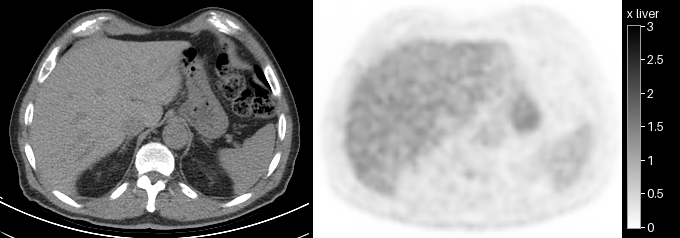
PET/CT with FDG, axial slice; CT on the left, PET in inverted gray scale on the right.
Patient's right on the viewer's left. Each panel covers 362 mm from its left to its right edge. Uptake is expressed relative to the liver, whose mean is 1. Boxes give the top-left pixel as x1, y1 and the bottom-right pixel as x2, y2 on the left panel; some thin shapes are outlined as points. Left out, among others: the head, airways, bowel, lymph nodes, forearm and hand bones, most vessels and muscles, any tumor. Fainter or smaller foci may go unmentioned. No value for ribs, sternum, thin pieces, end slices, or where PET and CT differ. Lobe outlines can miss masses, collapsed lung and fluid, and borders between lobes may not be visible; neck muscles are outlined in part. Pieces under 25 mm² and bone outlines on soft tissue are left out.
Abdomen.
Left adrenal gland: x1=203 y1=140 x2=209 y2=146. Right adrenal gland at x1=119 y1=137 x2=132 y2=151. Liver x1=32 y1=39 x2=189 y2=193: here 1.0 times the whole liver's mean. The left upper lobe is at x1=256 y1=67 x2=269 y2=87. Spleen, x1=219 y1=124 x2=275 y2=193, mean uptake 0.6 times the liver's. The stomach is at x1=179 y1=47 x2=228 y2=138, mean uptake 0.9 times the liver's. The aorta is at x1=162 y1=122 x2=187 y2=148, mean uptake 0.7 times the liver's. Inferior vena cava, x1=125 y1=119 x2=145 y2=136, mean uptake 0.7 times the liver's. Left deep back muscles, x1=157 y1=192 x2=213 y2=218, mean uptake 0.3 times the liver's. Right deep back muscles x1=98 y1=191 x2=146 y2=215: mean uptake 0.3 times the liver's. Vertebra at x1=136 y1=143 x2=173 y2=175 and outline 142,179 147,179 151,185 158,182 164,185 155,194 152,211 147,209 149,200 147,190 137,184. Right ribs at x1=38 y1=64 x2=50 y2=81 and x1=25 y1=104 x2=32 y2=124 and x1=25 y1=145 x2=34 y2=168 and x1=111 y1=184 x2=125 y2=198 and x1=54 y1=191 x2=79 y2=206. The left ribs are at x1=265 y1=66 x2=279 y2=95 and x1=279 y1=116 x2=285 y2=138 and x1=268 y1=154 x2=279 y2=175 and x1=181 y1=185 x2=196 y2=197 and x1=224 y1=194 x2=250 y2=206.